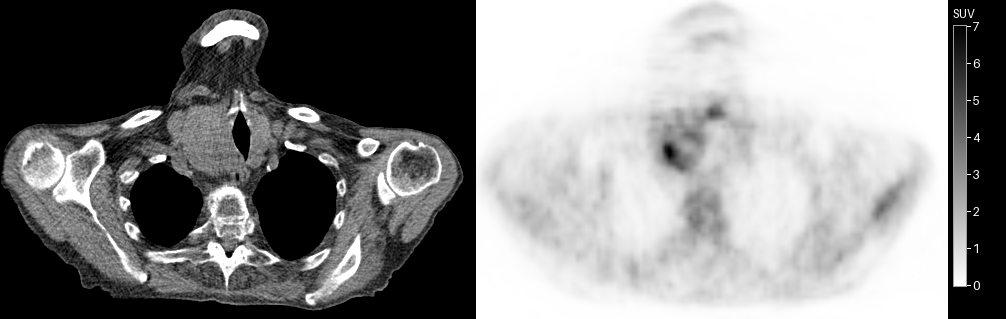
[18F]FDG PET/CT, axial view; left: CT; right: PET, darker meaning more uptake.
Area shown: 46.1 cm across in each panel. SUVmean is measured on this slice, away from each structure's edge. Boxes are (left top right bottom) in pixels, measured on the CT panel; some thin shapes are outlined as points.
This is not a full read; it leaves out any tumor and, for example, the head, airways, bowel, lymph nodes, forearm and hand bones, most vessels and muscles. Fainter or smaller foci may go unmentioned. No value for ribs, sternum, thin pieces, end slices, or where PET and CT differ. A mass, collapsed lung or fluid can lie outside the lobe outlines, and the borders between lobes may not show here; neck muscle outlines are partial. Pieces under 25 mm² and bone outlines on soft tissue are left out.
Thoracic level.
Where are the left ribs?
At (284 141 305 151) and (318 155 336 166) and (337 181 345 195) and (334 212 344 228) and (303 249 330 269) and (260 251 279 262).
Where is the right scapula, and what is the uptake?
Outline 89,140 101,145 104,156 89,187 96,219 124,252 127,261 144,274 142,281 125,270 105,231 84,206 67,206 54,197 53,190 64,173 67,156 80,150; SUVmean 1.2.
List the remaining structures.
Left humerus: (385 142 441 196); SUVmean 0.8
Right deep back muscles: (188 262 220 289); SUVmean 0.8
Vertebrae (parts of four levels): (214 187 240 197) and (212 196 248 220) and (215 222 245 238) and outline 214,242 222,247 226,258 231,258 235,249 243,246 262,261 262,266 258,268 241,261 228,275 226,285 223,269 216,260 194,261 195,252 208,250 209,244; SUVmean 2.3
Left thyroid lobe: (249 129 262 164) and (261 123 267 128)
Right clavicle: (122 110 160 128); SUVmean 0.9
Right thyroid lobe: (226 123 230 140)
Right ribs: (151 155 165 163) and (121 172 137 183) and (120 198 130 209) and (126 222 139 240) and (197 223 208 230) and (147 249 191 261)
Left scapula: outline 358,233 361,252 352,275 333,291 309,304 307,294 322,287 and (376 172 394 203) and (357 138 379 156); SUVmean 1.5
Left upper lobe: (254 152 334 258); SUVmean 0.5
Right humerus: (21 138 65 189); SUVmean 0.8
Right upper lobe: (132 164 200 243); SUVmean 0.5
Left clavicle: (288 108 319 122); SUVmean 0.6
Left deep back muscles: (232 267 262 291); SUVmean 1.0
An area of increased uptake lies at the level of the chest, over 4 cm in front of the spine, covering (182 103 249 172); peak above SUV 7, the top of the scale. There is a focus of increased uptake in the left arm or shoulder (peak SUV 4.2 in this picture), at (397 191 422 220). There is a focus of increased uptake at the level of the chest, near the midline, next to the spine (peak SUV 3.7 in this picture), at (212 218 229 228). Focal uptake at the level of the chest, near the midline, next to the spine, at (210 195 226 207): peak SUV 3.4 in this picture. At the edge of a vertebra, degenerative change or muscle can take up FDG; infection, inflammation or a tumor can look the same.